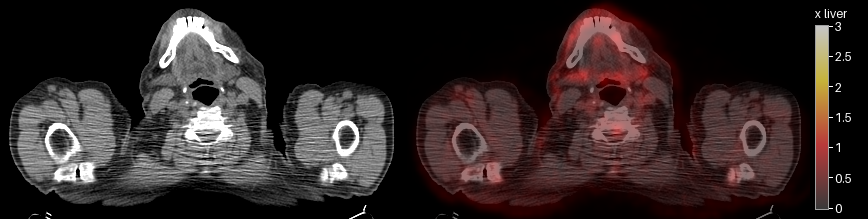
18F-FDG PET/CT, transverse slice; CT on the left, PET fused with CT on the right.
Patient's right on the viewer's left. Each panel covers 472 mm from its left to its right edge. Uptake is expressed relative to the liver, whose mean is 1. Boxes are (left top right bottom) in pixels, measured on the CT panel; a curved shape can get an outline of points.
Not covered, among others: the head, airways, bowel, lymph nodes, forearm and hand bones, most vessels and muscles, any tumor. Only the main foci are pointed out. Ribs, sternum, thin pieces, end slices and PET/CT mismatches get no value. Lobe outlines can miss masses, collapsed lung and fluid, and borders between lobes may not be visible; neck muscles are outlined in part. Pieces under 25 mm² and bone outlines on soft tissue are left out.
Level of the middle cervical spine.
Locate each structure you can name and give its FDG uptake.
| Structure | Location | Uptake |
|---|---|---|
| left deep back muscles (part) | (215 143 231 168) | mean uptake 0.3 times the liver's |
| right deep back muscles (part) | (175 145 199 168) | mean uptake 0.2 times the liver's |
| left clavicle | (323 171 327 178) | - |
| right clavicle | (80 163 93 180) | - |
| left humerus | (333 120 358 156) | mean uptake 0.2 times the liver's |
| right humerus | (45 122 80 164) | mean uptake 0.1 times the liver's |
| left scapula | (330 164 346 178) | - |
| right scapula | (55 161 77 180) | mean uptake 0.4 times the liver's |
| cervical vertebrae (parts of two levels) | outline 217,108 219,114 225,118 222,123 230,125 232,134 228,139 210,144 207,149 201,144 214,142 221,133 219,129 183,127 189,124 190,119 196,118 199,112 215,114 and (185 130 197 139) | mean uptake 0.5 times the liver's |